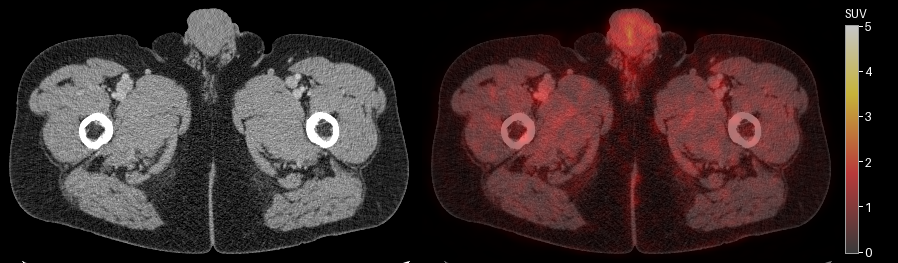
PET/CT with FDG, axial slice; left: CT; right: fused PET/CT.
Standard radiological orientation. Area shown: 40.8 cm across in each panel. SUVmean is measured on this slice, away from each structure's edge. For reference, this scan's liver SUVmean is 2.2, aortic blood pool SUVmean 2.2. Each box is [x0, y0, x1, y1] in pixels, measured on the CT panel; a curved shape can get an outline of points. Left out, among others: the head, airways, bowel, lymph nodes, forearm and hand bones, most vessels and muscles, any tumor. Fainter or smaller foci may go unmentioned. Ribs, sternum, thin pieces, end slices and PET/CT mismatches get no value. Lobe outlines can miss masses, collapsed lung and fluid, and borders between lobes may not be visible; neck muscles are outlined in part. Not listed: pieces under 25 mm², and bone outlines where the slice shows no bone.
Level of the upper thighs, below the pelvic bones.
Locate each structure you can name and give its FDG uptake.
| Structure | Location | Uptake |
|---|---|---|
| left gluteus maximus | [269, 174, 359, 227] | mean SUV 0.5 |
| right gluteus maximus | [64, 173, 157, 227] | mean SUV 0.6 |
| left femur | [306, 112, 338, 147] | mean SUV 0.9 |
| right femur | [79, 113, 112, 149] | mean SUV 1.0 |